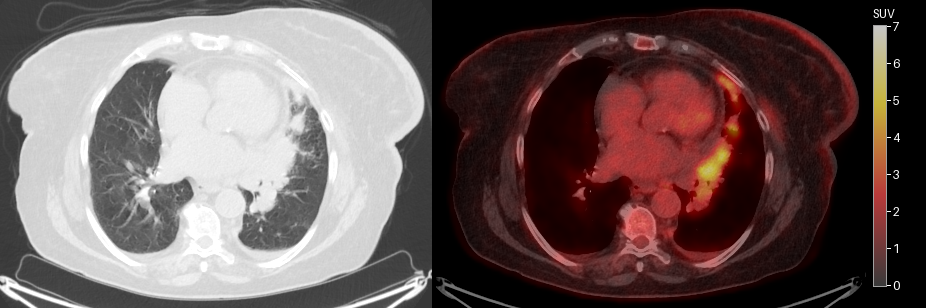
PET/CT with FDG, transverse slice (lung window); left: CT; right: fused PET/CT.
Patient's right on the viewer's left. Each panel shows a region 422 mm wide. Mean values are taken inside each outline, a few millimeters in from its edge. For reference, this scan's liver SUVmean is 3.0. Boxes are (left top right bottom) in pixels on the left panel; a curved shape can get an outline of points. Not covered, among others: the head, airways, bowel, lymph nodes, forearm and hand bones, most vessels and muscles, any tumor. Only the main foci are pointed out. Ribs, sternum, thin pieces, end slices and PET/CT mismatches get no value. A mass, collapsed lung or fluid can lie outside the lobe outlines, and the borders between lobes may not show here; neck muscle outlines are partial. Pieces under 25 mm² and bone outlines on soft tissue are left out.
Thoracic level.
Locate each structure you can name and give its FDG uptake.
| Structure | Location | Uptake |
|---|---|---|
| lower lobe of the left lung | (237 171 326 254) | mean SUV 0.7, well below the liver |
| lower lobe of the right lung | (88 137 193 254) | mean SUV 0.7, well below the liver |
| middle lobe of the right lung | (91 58 172 154) | mean SUV 0.5, well below the liver |
| upper lobe of the left lung | (285 91 327 181) | mean SUV 1.1, well below the liver |
| heart muscle | (231 89 279 140) | mean SUV 2.2, below the liver |
| left atrium | (171 130 240 178) | mean SUV 2.1, below the liver |
| right atrium | (158 79 206 135) | mean SUV 1.8, below the liver |
| left ventricle | (228 110 239 128) | - |
| right ventricle | (193 69 265 103) | mean SUV 1.8, below the liver |
| aorta | (214 189 244 217) and (207 108 226 130) | mean SUV 2.2, below the liver |
| left paraspinal muscles | (210 258 243 275) | mean SUV 0.8 |
| right paraspinal muscles | (162 257 198 275) | mean SUV 1.0 |
| sternum | (197 35 222 49) | - |
| vertebrae (parts of two levels) | (177 207 233 263) and (201 261 206 270) | mean SUV 2.3 |
| right ribs | (121 53 142 65) and (91 90 104 113) and (81 137 87 168) and outline 88,212 109,242 119,252 141,265 130,265 115,256 96,234 | - |
| left ribs | (284 66 309 88) and (322 112 333 132) and (329 154 336 183) and outline 312,231 302,248 281,265 274,267 257,265 282,257 | - |
There is a focus of increased uptake in the chest, left of the midline, next to the upper lobe of the left lung (SUV up to 5.7 here), at (262 149 290 180).